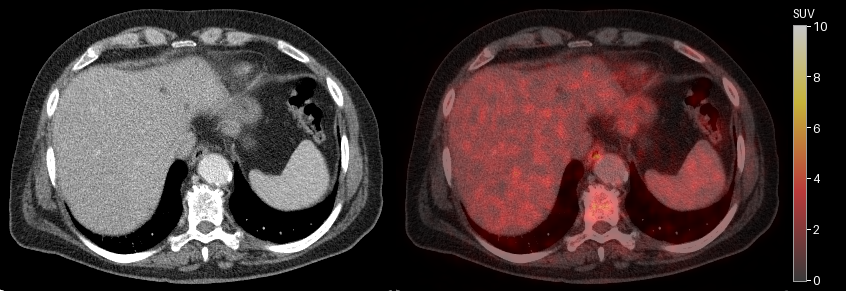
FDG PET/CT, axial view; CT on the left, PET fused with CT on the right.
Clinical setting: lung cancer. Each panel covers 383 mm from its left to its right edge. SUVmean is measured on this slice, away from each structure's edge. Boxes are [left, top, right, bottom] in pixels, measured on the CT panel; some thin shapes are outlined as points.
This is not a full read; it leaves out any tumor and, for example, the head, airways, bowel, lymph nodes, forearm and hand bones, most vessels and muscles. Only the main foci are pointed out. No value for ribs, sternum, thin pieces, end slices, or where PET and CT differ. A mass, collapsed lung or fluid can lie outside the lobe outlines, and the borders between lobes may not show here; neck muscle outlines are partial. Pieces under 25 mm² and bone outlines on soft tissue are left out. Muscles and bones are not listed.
Level of the lung bases and upper abdomen.
| Structure | Location | Uptake |
|---|---|---|
| liver | [53, 58, 225, 233] | SUVmean about 2.2 |
| left lower lobe | [230, 165, 335, 242] | SUVmean about 0.9, below the liver |
| right lower lobe | outline 179,160 185,166 185,174 179,183 181,213 172,230 152,247 117,253 100,247 77,227 74,220 103,237 119,237 141,228 156,213 168,172 | SUVmean about 1.0, below the liver |
| spleen | [248, 140, 329, 208] | SUVmean about 2.3, similar to the liver |
| stomach | [242, 100, 258, 120] | - |
| aorta | [197, 154, 232, 185] | SUVmean about 1.6, below the liver |
| inferior vena cava | [168, 131, 196, 157] | SUVmean about 1.6, below the liver |